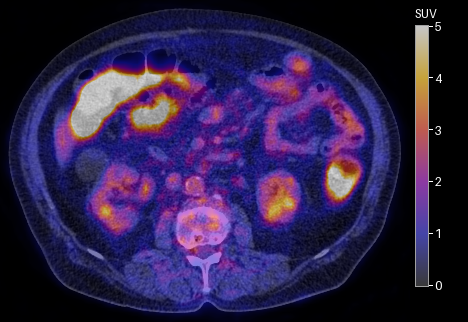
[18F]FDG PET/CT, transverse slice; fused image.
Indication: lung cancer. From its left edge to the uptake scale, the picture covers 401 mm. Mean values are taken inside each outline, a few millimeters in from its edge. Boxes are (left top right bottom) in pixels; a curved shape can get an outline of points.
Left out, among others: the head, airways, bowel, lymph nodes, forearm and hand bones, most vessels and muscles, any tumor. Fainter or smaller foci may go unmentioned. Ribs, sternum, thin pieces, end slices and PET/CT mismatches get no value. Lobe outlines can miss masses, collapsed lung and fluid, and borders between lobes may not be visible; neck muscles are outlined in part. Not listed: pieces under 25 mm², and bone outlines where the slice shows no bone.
The slice passes through the abdomen.
Outlined structures:
Left kidney: (256 169 301 221); SUVmean 2.8
Right kidney: (91 163 138 227); SUVmean 2.3
Liver: (54 108 78 165); SUVmean 2.0
Aorta: (185 176 204 195); SUVmean 2.4
Inferior vena cava: (165 173 181 188); SUVmean 2.2
Left deep back muscles: (212 257 284 296); SUVmean 0.9
Right deep back muscles: (128 265 199 299); SUVmean 1.0
Left psoas: (232 206 251 245); SUVmean 1.2
Right psoas: (156 214 171 250); SUVmean 1.3
Vertebra: (176 208 230 247) and outline 214,254 219,254 218,261 208,265 208,292 203,292 202,268 199,265 191,264 188,257 198,257 204,260; SUVmean 2.1
Right rib: (88 248 101 258)
Left rib: (314 249 328 258)
On PET there is increased uptake at (270 204 279 213) and (284 199 292 206), in or next to the left kidney (highest among them: peak SUV 4.7 in this picture). On PET there is increased uptake at (103 208 108 213), in or next to the right kidney (peak SUV 4.3 in this picture).
There is also increased uptake at (132 98 175 126), (328 165 354 197) and (174 76 182 81) (brightest of these: peak above SUV 5, the top of the scale), outside the named organs. Uptake is also increased at (71 70 161 137) (peak above SUV 5, the top of the scale).